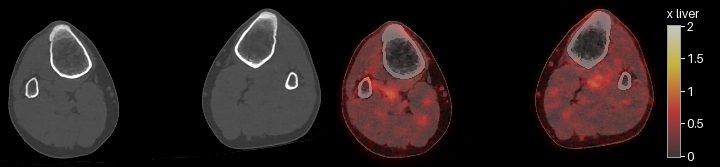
18F-FDG PET/CT, axial view (bone window); left: CT; right: fused PET/CT.
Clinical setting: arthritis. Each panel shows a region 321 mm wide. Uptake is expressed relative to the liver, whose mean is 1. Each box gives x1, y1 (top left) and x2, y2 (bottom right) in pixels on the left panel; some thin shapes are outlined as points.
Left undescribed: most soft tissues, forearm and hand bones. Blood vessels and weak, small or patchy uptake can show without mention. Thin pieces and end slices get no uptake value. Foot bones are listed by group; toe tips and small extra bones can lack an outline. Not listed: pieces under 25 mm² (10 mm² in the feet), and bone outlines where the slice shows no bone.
Lower legs.
Anatomy and uptake:
- Left fibula: x1=285 y1=71 x2=298 y2=90
- Right fibula: x1=26 y1=77 x2=38 y2=98
- Left tibia: x1=235 y1=11 x2=278 y2=68; mean uptake 0.1 times the liver's
- Right tibia: x1=49 y1=23 x2=92 y2=79; mean uptake 0.1 times the liver's